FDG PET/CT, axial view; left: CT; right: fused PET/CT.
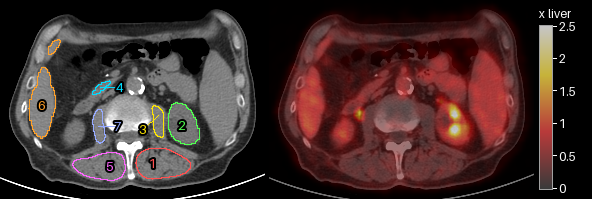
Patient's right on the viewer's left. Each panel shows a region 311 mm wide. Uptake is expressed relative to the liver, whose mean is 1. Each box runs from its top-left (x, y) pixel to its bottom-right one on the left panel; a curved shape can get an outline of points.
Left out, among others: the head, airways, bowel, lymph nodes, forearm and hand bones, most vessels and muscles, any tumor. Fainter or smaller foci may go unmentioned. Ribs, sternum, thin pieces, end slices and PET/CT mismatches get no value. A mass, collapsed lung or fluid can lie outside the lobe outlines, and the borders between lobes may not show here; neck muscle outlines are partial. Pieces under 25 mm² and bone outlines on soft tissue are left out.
Abdomen.
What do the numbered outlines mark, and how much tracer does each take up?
1: left deep back muscles, mean uptake 0.3 times the liver's
2: left kidney, mean uptake 1.3 times the liver's
3: left psoas, mean uptake 0.2 times the liver's
4: pancreas
5: right deep back muscles, mean uptake 0.3 times the liver's
6: liver, here 0.9 times the whole liver's mean
7: right psoas, mean uptake 0.3 times the liver's
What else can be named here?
Right kidney: (63, 118) to (85, 145)
Spleen: (200, 50) to (237, 143); mean uptake 0.8 times the liver's
Aorta: (127, 76) to (144, 93); mean uptake 0.7 times the liver's
Inferior vena cava: (104, 90) to (113, 97)
Vertebra: (105, 113) to (148, 132) and outline (120, 142) (128, 145) (139, 142) (141, 145) (132, 156) (132, 178) (128, 177) (126, 154) (122, 149) (117, 148)
Right ribs: (27, 77) to (34, 88) and (22, 102) to (26, 112) and (34, 138) to (40, 147)
Left ribs: (237, 95) to (244, 106) and (226, 134) to (235, 144)
On PET there is increased uptake at (181, 125) to (189, 133) and (182, 109) to (188, 117), in or next to the left kidney (highest among them: peak over 2.5 x liver, where the scale ends).